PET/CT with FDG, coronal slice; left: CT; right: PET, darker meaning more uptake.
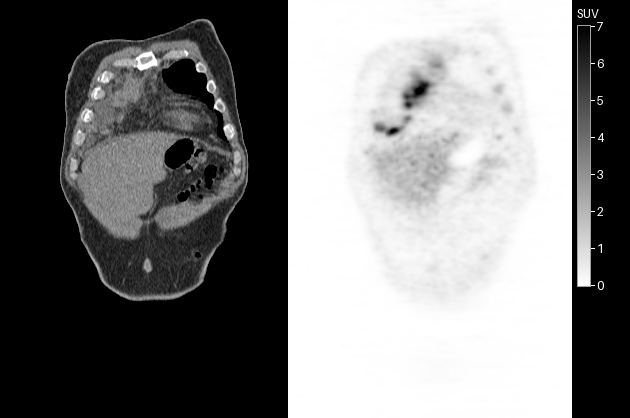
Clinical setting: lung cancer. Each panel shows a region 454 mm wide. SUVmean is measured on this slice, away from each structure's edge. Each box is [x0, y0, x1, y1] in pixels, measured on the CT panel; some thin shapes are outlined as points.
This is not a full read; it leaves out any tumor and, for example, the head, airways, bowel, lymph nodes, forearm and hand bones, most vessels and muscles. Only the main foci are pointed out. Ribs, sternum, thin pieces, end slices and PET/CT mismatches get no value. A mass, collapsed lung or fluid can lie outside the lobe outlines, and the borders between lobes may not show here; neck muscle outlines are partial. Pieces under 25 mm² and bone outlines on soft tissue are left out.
The plane lies in the front part of the trunk.
On this slice:
- Liver: [80, 133, 182, 235]; mean SUV 1.6
- Upper lobe of the left lung: [162, 60, 213, 108] and [216, 112, 224, 138]; mean SUV 0.4
- Stomach with its contents: [163, 137, 198, 168]; mean SUV 0.2
- Right ventricle: [169, 109, 198, 130]
- Sternum: [137, 51, 156, 68]
- Right ribs: [98, 73, 106, 81] and [91, 88, 98, 98] and [80, 109, 90, 121]
- Left ribs: [196, 62, 206, 72] and [207, 81, 215, 91] and [214, 99, 224, 110] and [226, 126, 234, 136]
An area of increased uptake lies in the chest, right of the midline, covering [114, 73, 145, 110]; peak above the display maximum of SUV 7. There is a focus of increased uptake in the chest, right of the midline (peak above the display maximum of SUV 7), at [86, 124, 115, 134]. Focal uptake in the chest, right of the midline, at [115, 116, 122, 123]: SUV up to 3.9 here.